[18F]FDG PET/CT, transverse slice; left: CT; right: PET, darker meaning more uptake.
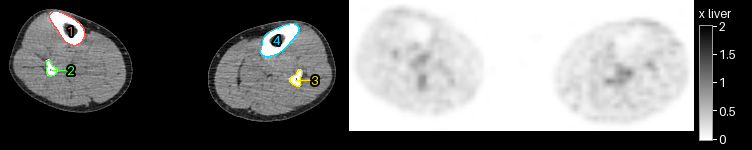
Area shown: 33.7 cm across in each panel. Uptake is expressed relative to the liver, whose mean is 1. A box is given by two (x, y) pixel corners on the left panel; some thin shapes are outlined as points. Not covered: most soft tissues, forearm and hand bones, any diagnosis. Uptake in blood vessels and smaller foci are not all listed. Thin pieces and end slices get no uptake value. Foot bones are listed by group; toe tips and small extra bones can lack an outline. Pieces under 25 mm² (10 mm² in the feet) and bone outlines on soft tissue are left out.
The slice passes through the lower legs.
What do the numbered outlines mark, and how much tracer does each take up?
1: right tibia, mean uptake 0.1 times the liver's
2: right fibula
3: left fibula
4: left tibia, mean uptake 0.1 times the liver's